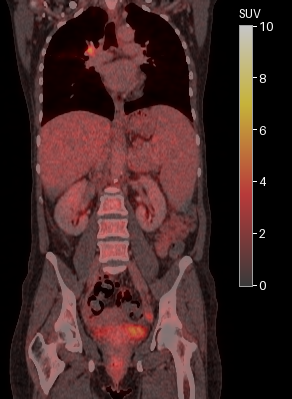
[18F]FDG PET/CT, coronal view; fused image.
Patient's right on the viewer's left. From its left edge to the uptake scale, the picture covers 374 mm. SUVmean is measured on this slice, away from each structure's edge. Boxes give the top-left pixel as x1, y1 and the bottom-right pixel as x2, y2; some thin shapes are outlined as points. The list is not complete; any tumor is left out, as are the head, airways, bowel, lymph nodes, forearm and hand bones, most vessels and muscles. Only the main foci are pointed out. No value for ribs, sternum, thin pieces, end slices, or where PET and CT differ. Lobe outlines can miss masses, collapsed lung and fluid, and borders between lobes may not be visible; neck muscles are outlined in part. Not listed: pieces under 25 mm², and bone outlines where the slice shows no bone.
The plane lies in the middle of the trunk.
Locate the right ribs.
At x1=74 y1=9 x2=82 y2=16 and x1=57 y1=22 x2=64 y2=27 and x1=46 y1=37 x2=50 y2=42 and x1=41 y1=49 x2=45 y2=55 and x1=40 y1=64 x2=42 y2=70 and x1=40 y1=77 x2=42 y2=83 and x1=40 y1=94 x2=42 y2=102 and x1=40 y1=111 x2=42 y2=119 and x1=37 y1=137 x2=39 y2=145 and x1=36 y1=165 x2=39 y2=171 and x1=38 y1=197 x2=42 y2=201.
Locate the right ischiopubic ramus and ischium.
At x1=88 y1=360 x2=93 y2=372.
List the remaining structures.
Right femur: x1=29 y1=328 x2=72 y2=394; mean SUV 1.0
Left kidney: x1=135 y1=174 x2=165 y2=231; mean SUV 1.7, below the liver
Right kidney: x1=54 y1=180 x2=86 y2=235; mean SUV 1.7, below the liver
Liver: x1=38 y1=111 x2=109 y2=194; mean SUV 2.1
Lower lobe of the left lung: x1=124 y1=79 x2=192 y2=121; mean SUV 0.4, well below the liver
Upper lobe of the left lung: x1=126 y1=4 x2=188 y2=83; mean SUV 0.5, well below the liver
Left gluteus medius: x1=181 y1=264 x2=202 y2=332; mean SUV 0.7
Left ribs: x1=142 y1=6 x2=148 y2=10 and x1=160 y1=15 x2=167 y2=20 and x1=175 y1=28 x2=178 y2=35 and x1=181 y1=41 x2=185 y2=48 and x1=186 y1=56 x2=189 y2=63 and x1=189 y1=71 x2=192 y2=78 and x1=189 y1=88 x2=192 y2=96 and x1=191 y1=109 x2=194 y2=119 and x1=196 y1=135 x2=198 y2=145 and x1=197 y1=169 x2=200 y2=175
Right iliac vein: x1=87 y1=257 x2=98 y2=286; mean SUV 1.1, below the liver
Bladder: x1=124 y1=328 x2=144 y2=336; SUV up to 5.1 here
Stomach with its contents: x1=124 y1=111 x2=156 y2=134; mean SUV 1.8, similar to the liver
Aorta: x1=110 y1=139 x2=124 y2=177 and x1=118 y1=26 x2=133 y2=40; mean SUV 1.9, similar to the liver
Left ischiopubic ramus: x1=136 y1=362 x2=142 y2=370
Left atrium: x1=102 y1=60 x2=134 y2=89; mean SUV 1.4, below the liver
Left iliac bone and acetabulum: outline 185,255 190,257 190,261 174,288 174,314 178,318 180,327 178,329 171,329 170,327 160,332 156,339 159,347 156,346 151,349 153,333 158,323 160,296 175,282 179,274 179,260; mean SUV 1.4
Left gluteus minimus: x1=175 y1=288 x2=193 y2=334; mean SUV 0.8
Pulmonary artery: x1=87 y1=52 x2=111 y2=65 and x1=124 y1=43 x2=138 y2=55; mean SUV 1.6, below the liver
Right clavicle: x1=69 y1=2 x2=75 y2=8
Right gluteus medius: x1=30 y1=260 x2=54 y2=334; mean SUV 0.7
Right iliopsoas muscle: x1=57 y1=214 x2=96 y2=293; mean SUV 0.7
Left adrenal: x1=128 y1=161 x2=133 y2=169
Sacrum: x1=102 y1=264 x2=125 y2=272
Right gluteus minimus: outline 58,290 61,296 61,304 56,321 49,331 40,332 57,301; mean SUV 0.7
Left iliopsoas muscle: outline 128,204 131,206 134,218 154,255 156,278 159,279 170,264 176,266 174,278 159,297 155,295 133,254; mean SUV 0.7
Middle lobe of the right lung: x1=43 y1=62 x2=91 y2=76
Left clavicle: x1=146 y1=0 x2=150 y2=3
Pancreas: x1=130 y1=150 x2=155 y2=169; mean SUV 1.8, similar to the liver
Right humerus: x1=30 y1=0 x2=36 y2=6
Lower lobe of the right lung: x1=41 y1=69 x2=113 y2=125; mean SUV 0.4, well below the liver
IVC: x1=95 y1=152 x2=105 y2=169
Vertebrae (parts of five levels): x1=105 y1=0 x2=117 y2=8 and x1=104 y1=187 x2=118 y2=192 and x1=97 y1=195 x2=127 y2=214 and x1=97 y1=219 x2=128 y2=237 and x1=97 y1=242 x2=128 y2=261; mean SUV 2.3
Spleen: x1=151 y1=105 x2=196 y2=209; mean SUV 1.8, similar to the liver
Portal or splenic vein: x1=141 y1=144 x2=148 y2=153 and x1=129 y1=154 x2=132 y2=158
Left iliac vein: x1=128 y1=260 x2=146 y2=295; mean SUV 1.3, below the liver
Upper lobe of the right lung: x1=44 y1=7 x2=106 y2=65; mean SUV 0.5, well below the liver
Left femur: x1=157 y1=328 x2=195 y2=398; mean SUV 1.1
Right iliac bone and acetabulum: outline 48,251 53,253 60,276 72,290 74,296 74,317 79,333 81,351 71,351 66,346 66,341 69,338 68,333 57,331 55,327 55,322 61,312 63,296 55,268 46,256; mean SUV 1.3
A focus of increased uptake lies in the chest, right of the midline, next to the upper lobe of the right lung and the pulmonary artery, at x1=86 y1=45 x2=93 y2=53; SUV up to 5.3 here.